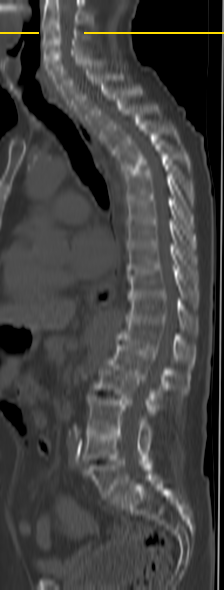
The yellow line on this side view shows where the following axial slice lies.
The line crosses the C3 vertebral body.
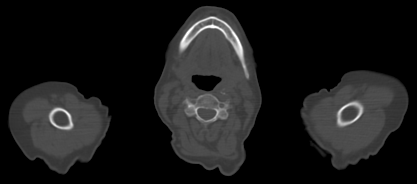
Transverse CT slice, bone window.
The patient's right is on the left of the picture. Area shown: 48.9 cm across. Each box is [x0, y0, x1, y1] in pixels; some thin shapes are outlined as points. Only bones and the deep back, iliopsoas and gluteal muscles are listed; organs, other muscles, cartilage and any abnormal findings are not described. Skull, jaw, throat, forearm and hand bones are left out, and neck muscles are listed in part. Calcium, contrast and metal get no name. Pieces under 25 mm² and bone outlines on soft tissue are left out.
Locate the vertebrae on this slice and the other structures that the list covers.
[{"structure": "C3 vertebra", "location": "[184, 94, 229, 127]"}, {"structure": "left humerus", "location": "[336, 101, 364, 126]"}, {"structure": "right humerus", "location": "[48, 107, 73, 130]"}]